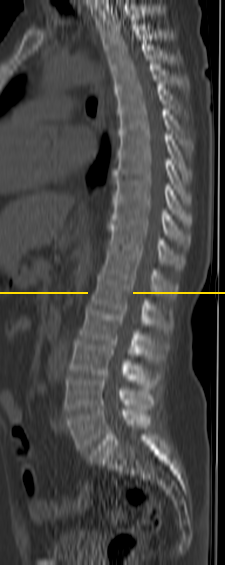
The yellow line on this side view shows where the following axial slice lies.
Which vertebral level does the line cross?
Level: L1.
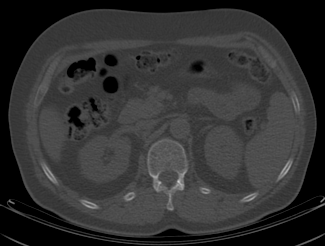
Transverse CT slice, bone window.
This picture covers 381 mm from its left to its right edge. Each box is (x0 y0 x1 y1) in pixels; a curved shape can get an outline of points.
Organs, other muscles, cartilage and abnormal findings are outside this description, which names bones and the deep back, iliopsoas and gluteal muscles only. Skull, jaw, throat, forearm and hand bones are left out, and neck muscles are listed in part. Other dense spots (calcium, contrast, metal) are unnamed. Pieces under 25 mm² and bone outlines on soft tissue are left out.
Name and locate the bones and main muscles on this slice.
| Structure | Location |
|---|---|
| part of T12 | (159 184 180 210) |
| L1 | (147 139 187 191) |
| left rib 9 | (291 92 299 112) |
| left rib 10 | (277 158 292 180) |
| left rib 11 | (241 193 257 202) |
| left rib 12 | (199 187 210 193) |
| right rib 9 | (35 90 43 103) |
| right rib 10 | (41 162 56 184) |
| right rib 11 | (80 200 97 208) |
| right rib 12 | (123 192 136 200) |
| left paraspinal muscles | (176 189 234 220) |
| right paraspinal muscles | (109 191 164 221) |